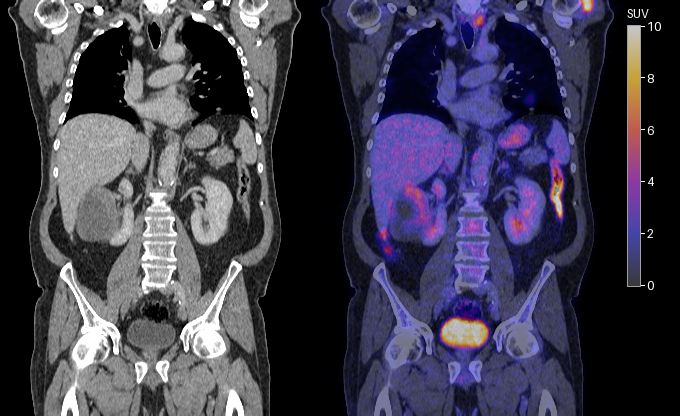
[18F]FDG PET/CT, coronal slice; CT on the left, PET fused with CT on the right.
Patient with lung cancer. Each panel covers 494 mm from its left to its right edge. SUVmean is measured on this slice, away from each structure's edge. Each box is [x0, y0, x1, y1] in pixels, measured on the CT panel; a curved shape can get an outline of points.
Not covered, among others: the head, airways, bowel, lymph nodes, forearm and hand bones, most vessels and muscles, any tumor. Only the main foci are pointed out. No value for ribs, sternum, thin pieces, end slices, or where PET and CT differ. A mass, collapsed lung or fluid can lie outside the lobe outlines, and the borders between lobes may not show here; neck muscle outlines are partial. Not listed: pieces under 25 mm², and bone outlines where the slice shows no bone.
The plane lies in the middle of the trunk.
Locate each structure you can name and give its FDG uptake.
The left adrenal is at [183, 161, 193, 173]. Right adrenal at [126, 167, 135, 175]. The bladder is at [127, 319, 174, 348], peak above the display maximum of SUV 10. Left kidney, [191, 176, 232, 244], mean SUV 2.8. The right kidney is at [77, 199, 132, 244] and [118, 178, 132, 198], mean SUV 2.4. The liver is at [57, 114, 135, 231], mean SUV 2.6. Lower lobe of the left lung: [192, 112, 212, 125] and [236, 107, 252, 119]. The lower lobe of the right lung is at outline 70,107 97,109 98,111 130,111 135,116 135,121 128,121 112,113 100,113 99,111 78,113 68,117 65,121. Middle lobe of the right lung, [70, 92, 130, 111], mean SUV 0.4. Upper lobe of the left lung [182, 21, 248, 113]: mean SUV 0.6. The upper lobe of the right lung is at [72, 26, 130, 96], mean SUV 0.6. The pancreas is at [208, 148, 233, 168], mean SUV 1.7. Spleen [233, 120, 255, 164]: mean SUV 2.4. The stomach with its contents is at [185, 126, 217, 147], mean SUV 3.6; within 1 cm of its outline or inside it: SUV up to 5.5 here. The left atrium is at [140, 90, 184, 125], mean SUV 1.6. Aorta, [159, 139, 179, 186] and [162, 45, 183, 61], mean SUV 2.1. The left iliac artery is at [171, 281, 184, 308], mean SUV 1.3. Right iliac artery at [133, 296, 135, 303]. The left iliac vein is at [160, 283, 172, 293] and [178, 309, 186, 319], mean SUV 1.5. Right iliac vein outline 136,277 139,277 139,289 132,294 128,302 128,308 124,316 121,316 120,307 126,294 133,286: mean SUV 1.7. IVC [131, 122, 154, 170]: mean SUV 2.5. The portal or splenic vein is at [209, 148, 217, 155]. The pulmonary artery is at [145, 64, 183, 87], mean SUV 1.6. Left gluteus medius, [232, 274, 250, 333], mean SUV 0.6. Right gluteus medius [47, 279, 67, 346]: mean SUV 0.7. Left gluteus minimus, [222, 289, 238, 338], mean SUV 0.7. Right gluteus minimus, [67, 289, 79, 336], mean SUV 0.7. The left iliopsoas muscle is at outline 178,219 193,249 194,258 198,266 199,295 202,296 207,290 214,289 226,270 226,278 221,288 196,318 189,318 187,314 183,292 178,280 178,272 176,271 178,259 176,258 175,247 178,241 178,232 176,231 176,221 and [214, 364, 226, 379] and [227, 349, 230, 355], mean SUV 0.8. Right iliopsoas muscle outline 137,217 141,219 142,229 140,236 141,254 135,280 117,305 114,318 111,321 107,321 101,318 87,301 78,285 79,283 82,287 95,292 101,298 106,297 109,275 133,231 133,225 and [79, 373, 88, 385]: mean SUV 0.8. Left iliac bone and acetabulum outline 232,260 240,264 240,269 224,292 217,315 217,329 213,331 205,329 194,338 192,336 188,341 188,348 184,349 180,340 180,334 184,326 206,312 216,294 222,288: mean SUV 1.3. Left pubis, [156, 360, 168, 381], mean SUV 1.9. The right iliac bone and acetabulum are at outline 67,262 70,264 73,280 83,294 85,301 88,302 98,317 111,322 116,328 119,335 117,353 114,353 113,343 110,340 104,340 100,336 85,336 82,333 84,319 82,318 80,307 68,283 60,276 60,272, mean SUV 1.3. Right pubis, [136, 362, 147, 383], mean SUV 1.4. Left clavicle: [203, 0, 213, 10]. The right clavicle is at [94, 6, 102, 14]. Left femur [193, 330, 224, 357] and [225, 390, 243, 415]: mean SUV 0.7. Right femur, [72, 332, 108, 372] and [61, 379, 78, 415], mean SUV 0.8. Left humerus, [239, 0, 266, 16], mean SUV 0.9. Right humerus [35, 0, 67, 29]: mean SUV 0.6. The left scapula is at [239, 11, 257, 29] and [223, 0, 229, 5], mean SUV 1.8. Right scapula: [51, 22, 66, 35] and [75, 4, 82, 12]. The vertebrae (parts of six levels) are at [145, 0, 166, 10] and [171, 0, 175, 1] and [144, 13, 168, 16] and [148, 193, 169, 211] and [144, 217, 175, 235] and [142, 242, 175, 259] and [140, 264, 175, 286], mean SUV 2.4 outside the foci. Right ribs at [112, 21, 121, 29] and [94, 30, 102, 35] and [81, 43, 88, 48] and [74, 52, 79, 61] and [70, 66, 75, 72] and [67, 81, 71, 87] and [65, 94, 70, 102] and [59, 112, 65, 123] and [54, 139, 58, 149] and [54, 167, 56, 175]. Left ribs: [192, 13, 204, 21] and [213, 24, 222, 31] and [227, 37, 234, 44] and [237, 47, 241, 55] and [241, 58, 245, 65] and [244, 71, 248, 78] and [247, 88, 252, 96] and [251, 109, 257, 117] and [256, 133, 259, 143] and [258, 163, 261, 171].
Increased uptake in or close to the left kidney lies at [198, 217, 212, 235], [210, 208, 216, 216] and [214, 193, 218, 194]; highest among them: SUV up to 6.2 here. Increased uptake in or close to the right kidney lies at [92, 182, 110, 207], [106, 212, 112, 222] and [116, 225, 122, 235]; brightest of these: SUV up to 5.7 here.
Focal uptake in the left arm or shoulder, at [266, 0, 280, 12]: peak above the display maximum of SUV 10. A focus of increased uptake lies at the edge of the spine, at [161, 15, 171, 25]; SUV up to 6.9 here. A focus of increased uptake lies in the spine, at [156, 221, 163, 231]; SUV up to 4.7 here. Uptake next to a vertebra can come from degenerative change or muscle, though infection, inflammation or a tumor can look alike.
There is also increased uptake at [237, 167, 250, 218], [66, 230, 74, 239], [71, 245, 78, 254] and [239, 161, 244, 164] (highest among them: peak above the display maximum of SUV 10).